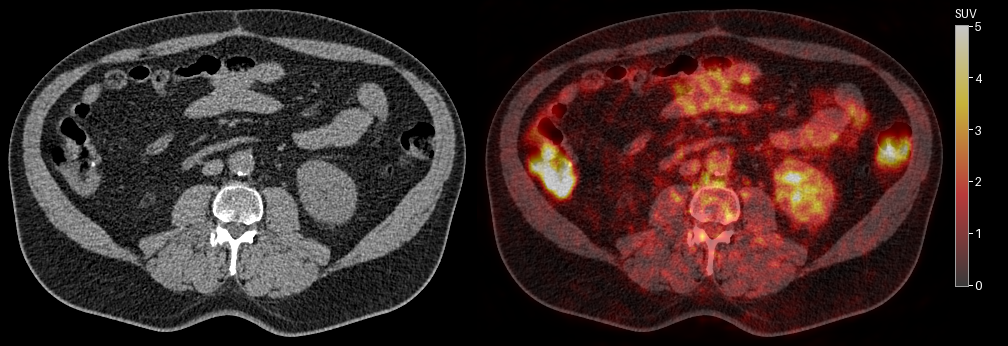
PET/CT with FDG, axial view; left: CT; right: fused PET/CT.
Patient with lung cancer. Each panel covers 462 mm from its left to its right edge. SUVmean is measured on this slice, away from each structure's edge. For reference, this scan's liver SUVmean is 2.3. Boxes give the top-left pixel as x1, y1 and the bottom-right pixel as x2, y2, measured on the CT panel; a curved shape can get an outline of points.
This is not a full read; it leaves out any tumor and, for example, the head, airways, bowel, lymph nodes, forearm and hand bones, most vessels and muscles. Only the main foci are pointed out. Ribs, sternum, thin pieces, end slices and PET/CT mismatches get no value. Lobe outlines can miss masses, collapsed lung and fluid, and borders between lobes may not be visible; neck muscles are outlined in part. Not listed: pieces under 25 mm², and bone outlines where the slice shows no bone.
Abdominal level.
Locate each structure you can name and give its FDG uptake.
Left kidney x1=297 y1=161 x2=356 y2=223: mean SUV 2.9, above the liver. Aorta x1=227 y1=150 x2=254 y2=175: mean SUV 2.2, similar to the liver. IVC, x1=203 y1=159 x2=222 y2=175, mean SUV 1.8, below the liver. Left paraspinal muscles x1=240 y1=244 x2=313 y2=294: mean SUV 1.1. Right paraspinal muscles x1=150 y1=239 x2=228 y2=291: mean SUV 0.9. The left psoas muscle is at x1=264 y1=189 x2=297 y2=232, mean SUV 1.1. The right psoas muscle is at x1=172 y1=185 x2=209 y2=224, mean SUV 1.4. The vertebrae (parts of two levels) are at x1=214 y1=184 x2=262 y2=223 and outline 218,229 225,230 232,239 240,238 247,232 254,232 251,241 241,241 237,245 233,274 230,272 232,247 228,240 215,243 and x1=210 y1=233 x2=214 y2=244, mean SUV 2.0.
On PET there is increased uptake at x1=307 y1=173 x2=324 y2=183 and x1=315 y1=190 x2=323 y2=201, in or next to the left kidney (highest among them: peak above the display maximum of SUV 5).
There is increased uptake outside the named organs at x1=55 y1=147 x2=95 y2=196, x1=404 y1=144 x2=419 y2=161 and x1=422 y1=144 x2=430 y2=154 (highest among them: peak above the display maximum of SUV 5).